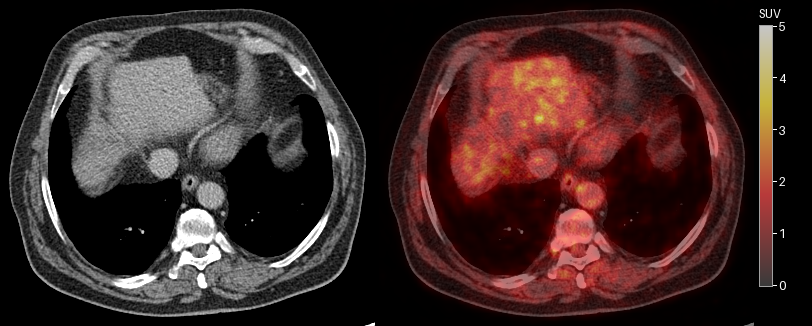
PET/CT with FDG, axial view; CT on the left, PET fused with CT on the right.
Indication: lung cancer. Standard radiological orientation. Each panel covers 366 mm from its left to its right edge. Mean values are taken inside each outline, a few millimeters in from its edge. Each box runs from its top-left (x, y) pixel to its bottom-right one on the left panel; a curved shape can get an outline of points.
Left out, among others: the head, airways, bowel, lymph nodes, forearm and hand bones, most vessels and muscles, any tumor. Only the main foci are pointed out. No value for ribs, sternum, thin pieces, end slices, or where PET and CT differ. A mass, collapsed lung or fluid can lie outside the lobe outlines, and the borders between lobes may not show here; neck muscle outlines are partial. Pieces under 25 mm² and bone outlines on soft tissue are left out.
Lower chest and upper abdomen.
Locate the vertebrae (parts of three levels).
At (181, 210) to (214, 226) and (178, 231) to (209, 246) and (207, 245) to (217, 253) and (182, 250) to (190, 253) and outline (216, 251) (220, 253) (220, 257) (205, 264) (203, 269) (199, 269) (195, 264) (182, 263) (175, 270) (177, 275) (171, 277) (170, 270) (178, 266) (181, 256) (200, 259) and (198, 274) to (206, 287).
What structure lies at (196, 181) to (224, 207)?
Aorta, SUVmean 1.8.
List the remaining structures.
Myocardium: (202, 125) to (238, 161); SUVmean 1.7
Right lower lobe: (48, 94) to (180, 273); SUVmean 0.4
Left ribs: (296, 65) to (314, 87) and (327, 122) to (338, 155) and outline (327, 213) (320, 233) (303, 252) (283, 266) (272, 266) (291, 256) and (217, 232) to (231, 251)
Left deep back muscles: (207, 262) to (261, 289); SUVmean 1.3
Stomach: (201, 73) to (229, 103)
Liver: (73, 56) to (212, 162); SUVmean 2.0
Inferior vena cava: (148, 148) to (178, 178); SUVmean 1.5
Right ribs: (51, 85) to (69, 115) and outline (42, 176) (46, 177) (49, 185) (50, 198) (52, 199) (60, 233) (54, 226) (45, 203) (44, 193) (42, 192) and (172, 240) to (179, 251) and (113, 274) to (154, 287)
Left lower lobe: (224, 96) to (332, 255); SUVmean 0.4
Right deep back muscles: (147, 267) to (195, 297); SUVmean 1.2